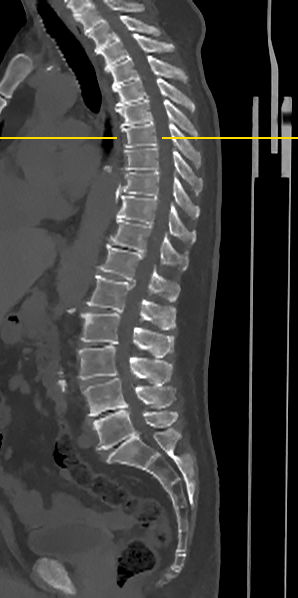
The yellow line on this side view shows where the following axial slice lies.
The line crosses the T7 vertebral body.
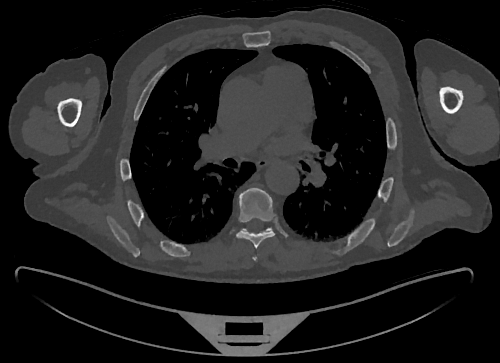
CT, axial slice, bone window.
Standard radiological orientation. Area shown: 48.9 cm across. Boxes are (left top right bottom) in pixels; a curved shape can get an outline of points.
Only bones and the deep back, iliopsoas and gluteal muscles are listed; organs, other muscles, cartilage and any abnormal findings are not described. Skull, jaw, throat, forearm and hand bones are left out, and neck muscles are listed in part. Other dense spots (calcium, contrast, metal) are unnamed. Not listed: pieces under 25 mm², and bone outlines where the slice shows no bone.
The T7 vertebra is at (239 188 275 221) and (237 230 275 247). Left 4th rib: (328 41 368 70). Left 5th rib: (386 116 396 147). Left 6th rib: (379 176 393 200). Left 7th rib: outline 369,218 375,218 375,226 364,240 352,249 339,254 337,251 340,248 348,246 349,236. Left 8th rib at (273 216 297 245). The right 4th rib is at outline 168,62 158,80 154,82 138,117 134,118 135,107 142,91 155,73. The right 5th rib is at (120 158 130 180). Right 6th rib at (128 199 142 226). Right 7th rib: (159 239 188 257). Sternum at (242 29 271 47). Left humerus at (439 86 464 112). Right humerus: (57 97 82 126). Left scapula at (389 215 412 246). The right scapula is at outline 109,216 127,233 131,243 139,250 139,254 132,254 118,241 109,226. Left deep back muscles: (262 239 302 264). Right deep back muscles: (208 241 251 263).